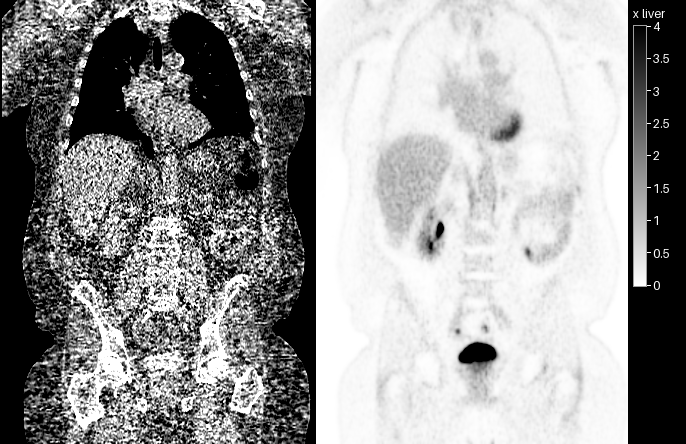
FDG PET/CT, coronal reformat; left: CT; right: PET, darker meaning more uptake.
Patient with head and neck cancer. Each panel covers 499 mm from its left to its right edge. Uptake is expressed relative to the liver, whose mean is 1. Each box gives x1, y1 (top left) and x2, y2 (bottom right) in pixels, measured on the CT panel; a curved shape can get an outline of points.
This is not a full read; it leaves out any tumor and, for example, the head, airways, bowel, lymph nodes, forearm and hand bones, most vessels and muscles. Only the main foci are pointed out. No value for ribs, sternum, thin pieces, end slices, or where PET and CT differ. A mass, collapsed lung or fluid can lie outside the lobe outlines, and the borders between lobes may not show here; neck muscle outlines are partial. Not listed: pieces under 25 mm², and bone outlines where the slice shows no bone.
The plane lies in the middle of the trunk.
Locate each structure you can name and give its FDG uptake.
| Structure | Location | Uptake |
|---|---|---|
| left adrenal gland | x1=184 y1=190 x2=191 y2=201 | - |
| right adrenal gland | x1=133 y1=164 x2=145 y2=187 | mean uptake 0.6 times the liver's |
| urinary bladder | x1=153 y1=356 x2=176 y2=377 | peak over 4 x liver, where the scale ends |
| left kidney | x1=216 y1=212 x2=224 y2=217 and x1=219 y1=229 x2=221 y2=233 | - |
| right kidney | x1=100 y1=205 x2=125 y2=257 | mean uptake 1.9 times the liver's |
| liver | x1=63 y1=135 x2=135 y2=238 | here 1.0 times the whole liver's mean |
| left lower lobe | x1=188 y1=94 x2=252 y2=150 | mean uptake 0.1 times the liver's |
| right lower lobe | x1=67 y1=114 x2=134 y2=151 and x1=144 y1=145 x2=153 y2=159 | mean uptake 0.2 times the liver's |
| right middle lobe | x1=74 y1=97 x2=132 y2=121 | mean uptake 0.2 times the liver's |
| left upper lobe | x1=171 y1=15 x2=242 y2=121 | mean uptake 0.2 times the liver's |
| right upper lobe | x1=79 y1=19 x2=146 y2=100 | mean uptake 0.2 times the liver's |
| pancreas | x1=196 y1=195 x2=210 y2=206 | mean uptake 0.4 times the liver's |
| stomach | x1=183 y1=152 x2=214 y2=173 | mean uptake 0.5 times the liver's |
| myocardium | x1=177 y1=107 x2=207 y2=141 | mean uptake 2.2 times the liver's |
| left atrium | x1=141 y1=95 x2=187 y2=129 | mean uptake 0.9 times the liver's |
| left ventricle | x1=180 y1=116 x2=196 y2=131 | - |
| aorta | x1=160 y1=157 x2=179 y2=207 and x1=164 y1=54 x2=181 y2=69 | mean uptake 0.8 times the liver's |
| left iliac vein | x1=174 y1=305 x2=192 y2=324 | - |
| right iliac vein | x1=133 y1=303 x2=145 y2=335 | - |
| portal and splenic vein | x1=191 y1=189 x2=195 y2=197 | - |
| pulmonary artery | x1=129 y1=82 x2=160 y2=99 and x1=168 y1=73 x2=189 y2=85 | mean uptake 0.9 times the liver's |
| left gluteus medius | x1=229 y1=290 x2=256 y2=362 | mean uptake 0.2 times the liver's |
| right gluteus medius | x1=66 y1=300 x2=86 y2=374 | mean uptake 0.2 times the liver's |
| left gluteus minimus | x1=219 y1=315 x2=239 y2=364 | mean uptake 0.3 times the liver's |
| right gluteus minimus | x1=78 y1=312 x2=100 y2=371 | mean uptake 0.2 times the liver's |
| left iliopsoas | x1=181 y1=232 x2=222 y2=318 | mean uptake 0.2 times the liver's |
| right iliopsoas | x1=97 y1=232 x2=145 y2=326 | mean uptake 0.1 times the liver's |
| left ilium and acetabulum | outline 235,275 241,275 246,286 241,286 237,294 232,297 218,322 220,345 226,355 226,361 215,362 210,366 210,370 216,375 214,381 198,383 196,381 196,368 202,343 200,325 204,324 221,307 224,287 227,281 | mean uptake 0.3 times the liver's |
| left inferior pubic (ischiopubic) ramus and ischium | x1=180 y1=396 x2=192 y2=411 | mean uptake 0.3 times the liver's |
| right ilium and acetabulum | outline 82,280 87,281 95,292 100,313 122,334 122,342 131,372 128,383 117,383 122,377 122,372 114,361 102,361 98,357 102,349 99,325 81,300 77,296 71,295 74,287 | mean uptake 0.3 times the liver's |
| right inferior pubic (ischiopubic) ramus and ischium | x1=136 y1=399 x2=146 y2=412 | mean uptake 0.3 times the liver's |
| sacrum | x1=148 y1=305 x2=173 y2=310 | - |
| left femur | x1=207 y1=358 x2=262 y2=414 | mean uptake 0.2 times the liver's |
| right femur | x1=66 y1=358 x2=122 y2=430 | mean uptake 0.2 times the liver's |
| right humerus | x1=48 y1=0 x2=63 y2=8 | - |
| left scapula | x1=230 y1=0 x2=263 y2=20 | mean uptake 0.4 times the liver's |
| right scapula | x1=57 y1=0 x2=90 y2=18 | mean uptake 0.4 times the liver's |
| vertebrae (parts of 7 levels) | x1=150 y1=0 x2=163 y2=2 and x1=149 y1=1 x2=168 y2=18 and x1=155 y1=18 x2=165 y2=21 and x1=158 y1=217 x2=173 y2=220 and x1=151 y1=227 x2=176 y2=247 and x1=147 y1=254 x2=177 y2=272 and x1=147 y1=277 x2=178 y2=299 | mean uptake 0.5 times the liver's |
| right ribs | x1=116 y1=10 x2=127 y2=17 and x1=95 y1=28 x2=103 y2=33 and x1=85 y1=45 x2=90 y2=52 and x1=80 y1=60 x2=85 y2=66 and x1=75 y1=78 x2=81 y2=85 and x1=71 y1=97 x2=78 y2=105 and x1=66 y1=116 x2=71 y2=125 and x1=63 y1=139 x2=68 y2=148 and x1=57 y1=166 x2=61 y2=172 and x1=57 y1=189 x2=60 y2=195 | - |
| left ribs | x1=177 y1=3 x2=199 y2=12 and x1=215 y1=22 x2=223 y2=28 and x1=229 y1=38 x2=234 y2=46 and x1=235 y1=53 x2=240 y2=59 and x1=240 y1=70 x2=245 y2=80 and x1=246 y1=89 x2=251 y2=99 and x1=250 y1=108 x2=255 y2=118 and x1=254 y1=132 x2=260 y2=141 and x1=261 y1=158 x2=265 y2=166 and x1=263 y1=188 x2=265 y2=197 | - |
On PET there is increased uptake at x1=142 y1=341 x2=180 y2=371, in or next to the urinary bladder (peak over 4 x liver, where the scale ends). Increased uptake in or close to the right kidney lies at x1=109 y1=221 x2=127 y2=253; peak over 4 x liver, where the scale ends. The bladder's uptake reaches beyond its CT outline.
There is also increased uptake at x1=140 y1=330 x2=142 y2=333 (peak uptake 2.7 times the liver's mean), outside the named organs. Uptake is also increased at x1=210 y1=249 x2=213 y2=255 (peak uptake 2.9 times the liver's mean).